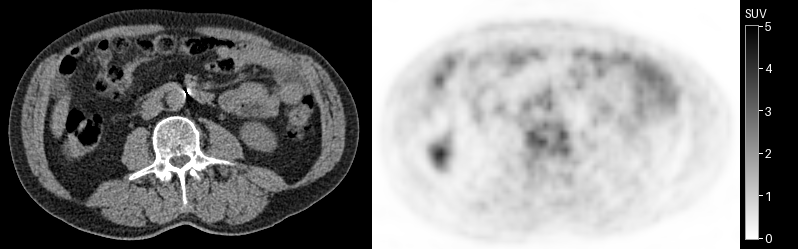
[18F]FDG PET/CT, axial view; left: CT; right: PET, darker meaning more uptake.
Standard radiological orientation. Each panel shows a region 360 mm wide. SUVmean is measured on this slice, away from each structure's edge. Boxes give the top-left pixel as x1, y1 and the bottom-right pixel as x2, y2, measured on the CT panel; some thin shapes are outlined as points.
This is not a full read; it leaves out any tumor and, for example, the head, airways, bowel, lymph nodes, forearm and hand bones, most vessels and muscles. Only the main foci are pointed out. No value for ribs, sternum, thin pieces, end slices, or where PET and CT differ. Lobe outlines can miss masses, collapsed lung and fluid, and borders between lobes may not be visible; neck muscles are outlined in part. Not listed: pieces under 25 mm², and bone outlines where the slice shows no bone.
The slice passes through the abdomen.
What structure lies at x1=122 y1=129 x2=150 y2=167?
Right psoas, SUVmean about 0.8.
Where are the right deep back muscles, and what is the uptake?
At x1=107 y1=180 x2=180 y2=222; SUVmean about 0.8.
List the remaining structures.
Left psoas: x1=207 y1=123 x2=241 y2=157; SUVmean about 0.9
Left deep back muscles: x1=190 y1=169 x2=263 y2=219; SUVmean about 0.7
Inferior vena cava: x1=142 y1=100 x2=163 y2=119; SUVmean about 1.8
Liver: x1=51 y1=94 x2=69 y2=136
Left kidney: x1=241 y1=123 x2=275 y2=151
Vertebra: outline 170,117 187,118 192,123 198,132 198,150 205,157 226,161 184,171 186,202 177,171 168,170 163,179 153,171 130,179 130,175 153,164 156,159 154,129; SUVmean about 2.3
Aorta: x1=165 y1=91 x2=186 y2=110; SUVmean about 2.0